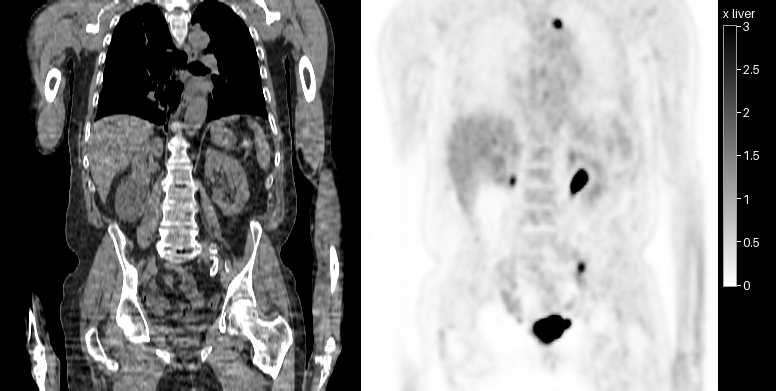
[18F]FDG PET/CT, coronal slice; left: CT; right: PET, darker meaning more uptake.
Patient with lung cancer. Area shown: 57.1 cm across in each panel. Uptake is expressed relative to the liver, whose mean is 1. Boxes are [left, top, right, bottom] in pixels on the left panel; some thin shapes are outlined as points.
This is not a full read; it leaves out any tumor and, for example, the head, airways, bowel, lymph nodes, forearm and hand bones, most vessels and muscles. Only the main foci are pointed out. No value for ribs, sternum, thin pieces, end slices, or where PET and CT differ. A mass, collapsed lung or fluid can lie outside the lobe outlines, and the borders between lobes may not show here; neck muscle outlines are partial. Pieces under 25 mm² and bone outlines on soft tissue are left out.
The plane lies in the middle of the trunk.
Left kidney, [204, 147, 249, 215], about 0.7 x liver. Right kidney at [116, 138, 162, 209]. Liver, [89, 116, 153, 202], here 1.0 times the whole liver's mean. The lower lobe of the left lung is at outline 215,84 222,91 228,103 242,103 243,106 251,106 252,109 265,109 267,118 264,118 263,115 254,115 253,112 230,112 229,115 208,118 208,97 210,94 210,99 214,99, about 0.4 x liver. The lower lobe of the right lung is at [97, 72, 164, 124] and outline 170,84 170,87 172,88 171,93 174,94 176,91 177,99 176,102 172,96 169,102 164,103 166,106 165,108 160,100 156,99 155,94 157,97 162,97 166,88 170,87 and [165, 53, 180, 68], about 0.3 x liver. Upper lobe of the left lung [194, 0, 264, 108]: about 0.3 x liver. Upper lobe of the right lung, [101, 3, 177, 93], about 0.2 x liver. The spleen is at [247, 119, 270, 168] and [210, 119, 236, 149] and [230, 116, 237, 118], about 0.8 x liver. Aorta, [184, 97, 207, 134] and [189, 31, 209, 49], about 0.8 x liver. Left iliac artery at [209, 244, 216, 252] and [225, 260, 229, 271]. Left iliac vein at [199, 244, 209, 259] and [220, 272, 228, 287]. Right iliac vein at [143, 256, 154, 277]. The pulmonary artery is at [202, 56, 216, 65]. The right gluteus maximus is at [83, 294, 86, 306]. The left gluteus medius is at [259, 235, 285, 312], about 0.3 x liver. Right gluteus medius, [85, 235, 115, 324], about 0.2 x liver. The left gluteus minimus is at [252, 263, 272, 315], about 0.4 x liver. Right gluteus minimus at [109, 272, 121, 321]. Left psoas muscle, [200, 188, 221, 243], about 0.3 x liver. The left iliopsoas muscle is at outline 247,238 251,238 252,249 246,265 243,266 240,274 236,274 232,278 232,281 227,281 229,263 239,260 240,256 243,255, about 0.3 x liver. Right psoas muscle, [137, 178, 160, 246], about 0.2 x liver. Right iliacus muscle at [127, 241, 131, 249]. Left iliac bone and acetabulum outline 250,222 258,222 261,228 259,243 257,244 251,269 251,290 253,291 255,306 253,309 238,309 232,315 227,315 224,321 228,331 220,331 219,322 228,288 234,278 243,271 252,255 254,244: about 0.4 x liver. Left ischiopubic ramus at [200, 347, 211, 362]. Right pelvic bone around the acetabulum, outline 109,225 117,225 120,234 123,235 125,241 123,255 128,265 135,269 137,275 135,296 148,328 148,340 141,340 140,343 129,340 124,334 121,325 116,321 124,275 112,238 108,234, about 0.1 x liver. Right ischiopubic ramus at [157, 350, 169, 362]. Sacrum: [158, 247, 197, 262]. The left femur is at [229, 303, 292, 377], about 0.2 x liver. The right femur is at outline 91,328 95,328 98,343 106,359 113,360 116,363 117,368 115,371 111,371 103,362 97,362 96,359 90,356 86,346 86,335 91,331, about 0.1 x liver. The left humerus is at [299, 56, 314, 102], about 0.3 x liver. Right humerus [45, 69, 60, 102]: about 0.2 x liver. Left scapula: outline 254,0 264,0 267,12 278,13 279,18 277,18 276,21 270,21 268,24 264,9 258,2 254,2. Right scapula at outline 114,0 119,0 119,2 115,2 114,5 110,6 110,8 105,8 104,12 102,12 99,16 98,30 96,30 95,33 93,33 92,30 87,30 87,25 94,25 97,21 100,9 103,9 104,6 109,6 110,3 114,2. Vertebrae (parts of 9 levels), [157, 0, 194, 8] and [170, 16, 186, 30] and [173, 31, 186, 43] and [171, 135, 181, 143] and [168, 144, 188, 162] and [163, 166, 192, 184] and [164, 188, 195, 202] and [161, 206, 195, 227] and [159, 228, 197, 249], about 0.7 x liver. The right ribs are at [134, 0, 140, 2] and [165, 13, 168, 21] and [110, 16, 118, 27] and [103, 34, 109, 46] and [99, 53, 104, 65] and [97, 72, 102, 83] and [93, 94, 97, 105] and [86, 122, 89, 140] and [83, 156, 87, 168] and [89, 181, 93, 190]. Left ribs at [233, 6, 244, 18] and [188, 13, 190, 18] and [249, 28, 257, 40] and [257, 47, 262, 58] and [260, 69, 266, 77] and [263, 88, 270, 102] and [269, 116, 276, 134] and [275, 153, 279, 165] and [267, 175, 272, 184].
Increased uptake in or close to the left kidney lies at [209, 169, 227, 193]; peak above the display maximum of 3 x liver. On PET there is increased uptake at [149, 178, 153, 184], in or next to the right kidney (up to 2.9 x liver).
Focal uptake in the chest, left of the midline, next to the upper lobe of the left lung and the aorta, at [191, 19, 201, 27]: peak above the display maximum of 3 x liver.
Further areas of uptake in the abdomen or pelvis: [172, 316, 209, 343] and [217, 263, 223, 271]; brightest of these: peak above the display maximum of 3 x liver.